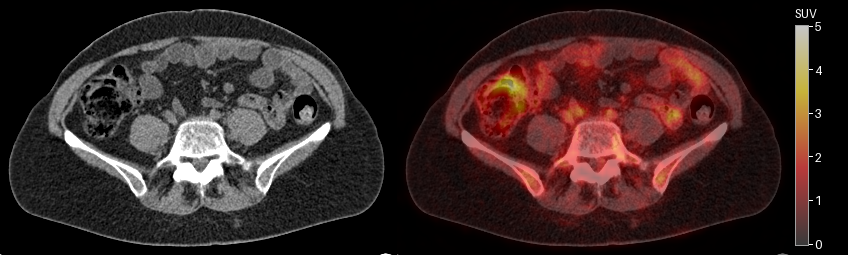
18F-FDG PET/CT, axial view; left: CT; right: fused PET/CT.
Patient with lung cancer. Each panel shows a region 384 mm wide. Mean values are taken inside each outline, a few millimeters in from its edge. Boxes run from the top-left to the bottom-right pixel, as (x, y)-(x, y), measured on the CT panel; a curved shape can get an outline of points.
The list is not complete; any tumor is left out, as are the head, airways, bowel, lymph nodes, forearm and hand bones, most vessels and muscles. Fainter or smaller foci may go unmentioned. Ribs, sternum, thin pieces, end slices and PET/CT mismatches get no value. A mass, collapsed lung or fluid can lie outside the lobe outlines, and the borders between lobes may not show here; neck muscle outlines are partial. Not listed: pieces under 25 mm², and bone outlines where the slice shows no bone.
Level of the iliac crests.
Left iliac artery: (209, 109)-(220, 119). The right iliac artery is at (165, 111)-(174, 119). Left iliac vein: (197, 115)-(211, 119). The right iliac vein is at (168, 118)-(176, 125). Left deep back muscles, (209, 178)-(254, 210), SUVmean 0.8. The right deep back muscles are at (148, 178)-(197, 213), SUVmean 0.8. Left gluteus medius, (277, 143)-(317, 174), SUVmean 0.7. The right gluteus medius is at outline (72, 149) (80, 149) (99, 158) (116, 169) (122, 179) (117, 179) (107, 171) (78, 159) (72, 153). Left psoas (226, 109)-(264, 142): SUVmean 0.8. The right psoas is at (129, 115)-(168, 151), SUVmean 0.9. Left ilium outline (328, 121) (330, 128) (324, 137) (286, 157) (273, 172) (267, 191) (263, 194) (258, 190) (255, 178) (261, 161) (305, 140): SUVmean 1.9. Right ilium outline (64, 129) (94, 151) (136, 169) (147, 191) (137, 196) (116, 168) (96, 154) (68, 144) (64, 140): SUVmean 1.9. Sacrum: (240, 161)-(251, 170). Vertebra (158, 121)-(242, 167) and (178, 161)-(219, 182): SUVmean 1.4.